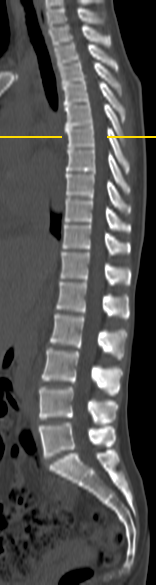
Sagittal CT along the spine; the yellow line, broken over the vertebra, marks the level of the next picture.
Level: T7.
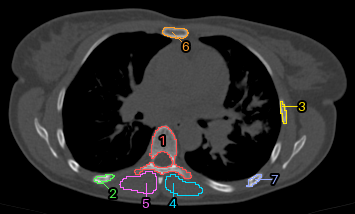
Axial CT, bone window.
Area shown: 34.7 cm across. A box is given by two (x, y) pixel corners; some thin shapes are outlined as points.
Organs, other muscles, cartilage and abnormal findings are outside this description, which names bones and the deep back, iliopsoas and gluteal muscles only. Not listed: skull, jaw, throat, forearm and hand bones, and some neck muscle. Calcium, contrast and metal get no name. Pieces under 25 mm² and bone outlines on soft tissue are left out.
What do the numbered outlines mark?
1: T7 vertebra
2: right 7th rib
3: left 4th rib
4: left deep back muscles
5: right deep back muscles
6: sternum
7: left 6th rib
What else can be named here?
Part of T6: (158, 176)-(162, 183)
Left 3rd rib: (248, 47)-(272, 75)
Left 5th rib: (271, 144)-(279, 163)
Left 7th rib: (206, 179)-(232, 192)
Right 3rd rib: (80, 36)-(107, 64)
Right 4th rib: (57, 88)-(64, 110)
Right 5th rib: (57, 130)-(64, 147)
Right 6th rib: (68, 161)-(78, 172)
Left scapula: (282, 136)-(305, 168)
Right scapula: (34, 119)-(56, 156)